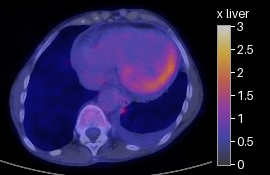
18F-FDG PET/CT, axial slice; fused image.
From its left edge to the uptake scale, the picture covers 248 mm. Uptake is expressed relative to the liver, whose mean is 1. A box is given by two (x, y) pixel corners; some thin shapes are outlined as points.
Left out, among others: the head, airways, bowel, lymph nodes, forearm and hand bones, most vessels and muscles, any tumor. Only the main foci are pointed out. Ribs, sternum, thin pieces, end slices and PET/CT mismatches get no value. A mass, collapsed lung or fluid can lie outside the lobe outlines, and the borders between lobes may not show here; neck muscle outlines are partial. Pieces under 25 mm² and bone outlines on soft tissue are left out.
The slice passes through the chest.
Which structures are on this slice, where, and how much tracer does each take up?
On this slice:
- Left lower lobe: (120, 73)-(186, 132); mean uptake 0.4 times the liver's
- Right lower lobe: (25, 64)-(97, 150); mean uptake 0.5 times the liver's
- Right middle lobe: (35, 25)-(86, 67); mean uptake 0.4 times the liver's
- Myocardium: outline (156, 34) (168, 38) (175, 48) (174, 72) (158, 92) (148, 96) (137, 95) (129, 91) (123, 83) (138, 89) (156, 85) (164, 77) (170, 64) (168, 46) (159, 40) (146, 44) (122, 63) (117, 74) (114, 63) (131, 45)
- Right atrium: (74, 44)-(111, 79); mean uptake 0.7 times the liver's
- Left ventricle: (118, 41)-(170, 88); mean uptake 1.0 times the liver's
- Right ventricle: (95, 26)-(156, 64); mean uptake 0.8 times the liver's
- Aorta: (98, 91)-(118, 110); mean uptake 0.7 times the liver's
- Inferior vena cava: (80, 73)-(102, 88)
- Left deep back muscles: (98, 145)-(130, 159); mean uptake 0.3 times the liver's
- Right deep back muscles: (62, 147)-(90, 162); mean uptake 0.3 times the liver's
- Vertebrae (parts of two levels): (76, 105)-(109, 140) and (86, 141)-(104, 154); mean uptake 1.0 times the liver's
- Right ribs: (36, 38)-(51, 59) and (24, 76)-(28, 88) and (21, 92)-(25, 103) and (20, 111)-(23, 121) and (24, 138)-(34, 149) and (50, 150)-(61, 155)
- Left ribs: (167, 30)-(188, 67) and (187, 82)-(191, 98) and (182, 100)-(187, 111) and (176, 112)-(181, 125) and (158, 130)-(172, 144) and (126, 145)-(141, 149)